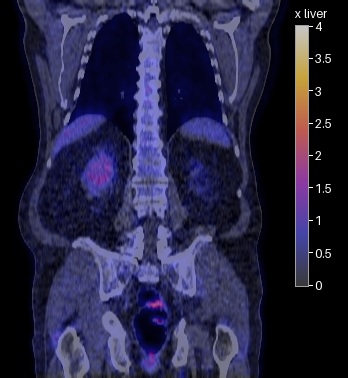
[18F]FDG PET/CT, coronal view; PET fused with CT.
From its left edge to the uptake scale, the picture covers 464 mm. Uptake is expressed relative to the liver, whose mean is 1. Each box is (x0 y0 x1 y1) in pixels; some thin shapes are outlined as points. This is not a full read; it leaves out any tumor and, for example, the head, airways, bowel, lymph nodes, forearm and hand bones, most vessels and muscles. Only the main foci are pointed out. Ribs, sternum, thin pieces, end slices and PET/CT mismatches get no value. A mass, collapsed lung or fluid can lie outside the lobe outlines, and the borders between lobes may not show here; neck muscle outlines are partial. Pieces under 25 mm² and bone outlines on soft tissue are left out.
The plane lies in the back part of the trunk.
[{"structure": "right kidney", "location": "(82 156 113 196)", "uptake": "mean uptake 1.1 times the liver's"}, {"structure": "liver", "location": "(57 116 104 146)", "uptake": "here 0.9 times the whole liver's mean"}, {"structure": "left lower lobe", "location": "(166 31 219 136)", "uptake": "mean uptake 0.3 times the liver's"}, {"structure": "right lower lobe", "location": "(72 44 138 140)", "uptake": "mean uptake 0.3 times the liver's"}, {"structure": "left upper lobe", "location": "outline 176,25 189,25 200,37 206,52 200,46 196,46 195,43 190,43 186,36 174,33 172,28 175,28"}, {"structure": "right upper lobe", "location": "(86 16 137 71)", "uptake": "mean uptake 0.3 times the liver's"}, {"structure": "spleen", "location": "(180 119 229 146)", "uptake": "mean uptake 0.7 times the liver's"}, {"structure": "left deep back muscles", "location": "(158 0 173 11)", "uptake": "mean uptake 0.4 times the liver's"}, {"structure": "right deep back muscles", "location": "(133 0 148 8)"}, {"structure": "left gluteus medius", "location": "(197 247 244 324)", "uptake": "mean uptake 0.3 times the liver's"}, {"structure": "right gluteus medius", "location": "(46 250 93 336)", "uptake": "mean uptake 0.4 times the liver's"}, {"structure": "right gluteus minimus", "location": "(78 319 89 327)"}, {"structure": "left psoas", "location": "(168 181 185 227)", "uptake": "mean uptake 0.3 times the liver's"}, {"structure": "right psoas", "location": "(116 184 132 230)", "uptake": "mean uptake 0.3 times the liver's"}, {"structure": "left ilium", "location": "outline 198,234 209,234 211,240 204,243 195,253 193,259 195,293 189,296 188,293 182,293 179,290 179,278 185,265 186,250 196,240", "uptake": "mean uptake 0.5 times the liver's"}, {"structure": "left hip bone", "location": "(172 319 187 368)", "uptake": "mean uptake 0.3 times the liver's"}, {"structure": "right ilium", "location": "outline 79,237 88,237 88,240 96,244 100,250 107,250 108,253 112,253 110,265 115,272 119,293 114,293 108,299 100,299 99,269 95,262 92,261 89,252 81,249 80,246 72,246 73,241 78,241", "uptake": "mean uptake 0.5 times the liver's"}, {"structure": "right hip bone", "location": "(102 312 129 371)", "uptake": "mean uptake 0.4 times the liver's"}, {"structure": "sacrum", "location": "(111 253 158 290) and (161 253 184 290)", "uptake": "mean uptake 0.5 times the liver's"}, {"structure": "left femur", "location": "(213 325 237 377)", "uptake": "mean uptake 0.2 times the liver's"}, {"structure": "right femur", "location": "(56 328 88 377)", "uptake": "mean uptake 0.2 times the liver's"}, {"structure": "left scapula", "location": "outline 236,16 238,16 238,24 233,31 233,43 236,47 237,56 237,80 236,93 232,102 230,102 229,97 234,93 236,83 236,56 231,37 222,27 215,27 215,22 216,25 227,25 and (243 0 258 8)", "uptake": "mean uptake 0.3 times the liver's"}, {"structure": "right scapula", "location": "outline 62,16 69,16 70,19 84,19 84,21 78,21 77,24 71,25 63,41 63,71 61,72 61,80 59,86 61,96 64,100 66,100 65,108 63,108 59,90 59,78 60,72 62,71 62,41 64,33", "uptake": "mean uptake 0.3 times the liver's"}, {"structure": "vertebrae (parts of 17 levels)", "location": "(151 0 156 5) and (146 6 159 15) and (138 12 148 21) and (157 12 172 21) and (142 28 162 43) and (141 44 161 55) and (140 56 159 71) and (140 69 159 83) and (138 84 159 96) and (138 97 158 111) and (137 112 160 127) and (137 128 160 143) and (133 144 164 161) and (133 162 166 180) and (134 184 166 202) and (135 203 165 218) and (158 225 170 236) and (127 228 143 240) and (121 237 143 255) and (157 237 170 252)", "uptake": "mean uptake 0.7 times the liver's"}, {"structure": "right ribs", "location": "(128 9 135 15) and (97 16 106 24) and (138 25 142 33) and (88 31 94 40) and (84 44 90 52) and (81 56 87 65) and (78 69 83 80) and (74 87 78 99) and (64 112 69 124) and (47 156 50 168)"}, {"structure": "left ribs", "location": "(173 12 197 21) and (163 25 169 33) and (201 31 209 40) and (207 44 213 52) and (211 59 216 68) and (215 75 220 83) and (219 91 222 102) and (223 116 227 124) and (235 147 238 155) and (238 191 240 196)"}]